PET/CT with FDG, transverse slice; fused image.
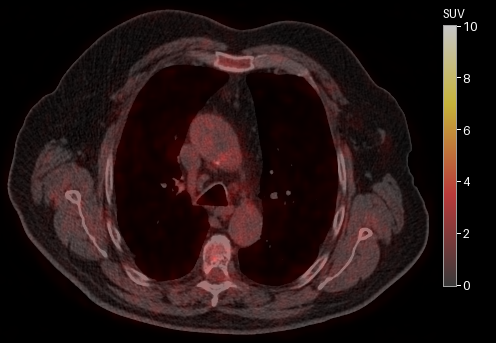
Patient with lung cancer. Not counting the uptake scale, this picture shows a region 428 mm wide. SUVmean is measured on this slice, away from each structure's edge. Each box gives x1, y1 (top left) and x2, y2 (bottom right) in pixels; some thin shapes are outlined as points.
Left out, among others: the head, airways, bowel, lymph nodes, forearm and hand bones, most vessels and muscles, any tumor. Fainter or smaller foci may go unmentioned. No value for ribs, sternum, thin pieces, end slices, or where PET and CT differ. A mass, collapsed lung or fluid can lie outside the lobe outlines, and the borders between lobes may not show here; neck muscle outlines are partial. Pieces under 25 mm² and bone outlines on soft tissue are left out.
Thoracic level.
Left lower lobe x1=240 y1=225 x2=317 y2=284: SUVmean 0.5. The right lower lobe is at x1=137 y1=215 x2=208 y2=280, SUVmean 0.5. Left upper lobe x1=248 y1=75 x2=337 y2=244: SUVmean 0.4. Right upper lobe, x1=115 y1=67 x2=227 y2=254, SUVmean 0.5. Aorta, x1=191 y1=115 x2=240 y2=169 and x1=229 y1=205 x2=262 y2=246, SUVmean 1.5. Left deep back muscles, x1=221 y1=290 x2=256 y2=306, SUVmean 0.7. Right deep back muscles x1=172 y1=289 x2=210 y2=306: SUVmean 0.9. Left scapula: outline 362,228 369,229 371,235 358,243 350,262 341,272 319,287 326,278 336,274 347,262. The right scapula is at outline 70,190 79,193 80,209 86,228 97,245 105,252 105,255 97,248 85,231 78,207 65,196 66,192. Sternum: x1=213 y1=52 x2=255 y2=71. Vertebrae (parts of two levels) x1=203 y1=236 x2=230 y2=277 and x1=197 y1=281 x2=248 y2=294 and x1=212 y1=295 x2=217 y2=306: SUVmean 2.1. The right ribs are at x1=106 y1=155 x2=111 y2=204 and x1=107 y1=224 x2=120 y2=251 and x1=126 y1=269 x2=150 y2=286. The left ribs are at x1=309 y1=78 x2=317 y2=91 and x1=338 y1=152 x2=345 y2=191 and x1=334 y1=207 x2=344 y2=235 and outline 324,255 327,255 327,258 319,271 307,283 304,283 299,288 294,288 300,281 301,276.